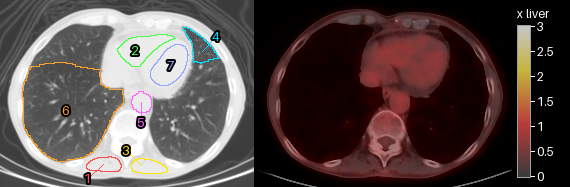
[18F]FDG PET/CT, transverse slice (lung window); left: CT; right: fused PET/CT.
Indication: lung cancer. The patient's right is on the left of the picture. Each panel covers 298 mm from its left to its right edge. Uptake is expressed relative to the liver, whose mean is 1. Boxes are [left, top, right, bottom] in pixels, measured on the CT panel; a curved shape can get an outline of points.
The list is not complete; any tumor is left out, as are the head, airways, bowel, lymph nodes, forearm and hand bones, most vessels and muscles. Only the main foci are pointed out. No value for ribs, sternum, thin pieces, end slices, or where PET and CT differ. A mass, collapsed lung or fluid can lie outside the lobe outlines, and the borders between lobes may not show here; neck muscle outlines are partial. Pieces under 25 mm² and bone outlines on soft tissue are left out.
The slice passes through the chest.
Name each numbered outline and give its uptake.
1: right deep back muscles, mean uptake 0.3 times the liver's
2: right ventricle, mean uptake 0.7 times the liver's
3: left deep back muscles, mean uptake 0.3 times the liver's
4: left upper lobe
5: aorta, mean uptake 0.8 times the liver's
6: right lower lobe, mean uptake 0.2 times the liver's
7: left ventricle, mean uptake 0.6 times the liver's
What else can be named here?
Left lower lobe: [149, 59, 228, 162]; mean uptake 0.2 times the liver's
Right middle lobe: [31, 23, 113, 68]; mean uptake 0.1 times the liver's
Myocardium: outline 174,39 190,45 193,52 191,68 186,79 176,89 165,94 158,93 142,79 141,65 160,46
Right atrium: [104, 50, 131, 80]; mean uptake 0.6 times the liver's
Inferior vena cava: [101, 72, 121, 86]
Vertebrae (parts of two levels): [110, 110, 146, 148] and [112, 148, 141, 165]
Right ribs: [33, 39, 47, 53] and [19, 69, 26, 83] and [18, 100, 21, 117] and [27, 139, 44, 158] and [68, 160, 83, 166]
Left ribs: [216, 48, 227, 61] and [229, 79, 235, 94] and [226, 109, 231, 125] and [201, 143, 218, 160] and [165, 159, 181, 167]